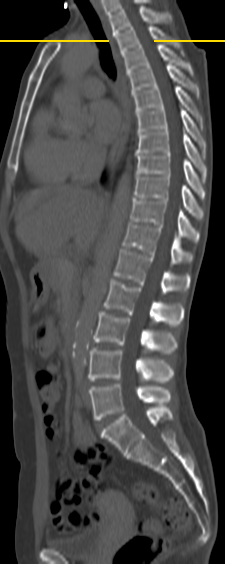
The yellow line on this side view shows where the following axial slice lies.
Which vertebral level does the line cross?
The slice is at T3.
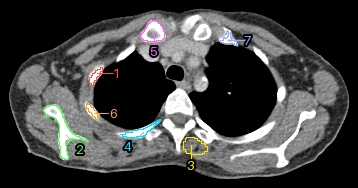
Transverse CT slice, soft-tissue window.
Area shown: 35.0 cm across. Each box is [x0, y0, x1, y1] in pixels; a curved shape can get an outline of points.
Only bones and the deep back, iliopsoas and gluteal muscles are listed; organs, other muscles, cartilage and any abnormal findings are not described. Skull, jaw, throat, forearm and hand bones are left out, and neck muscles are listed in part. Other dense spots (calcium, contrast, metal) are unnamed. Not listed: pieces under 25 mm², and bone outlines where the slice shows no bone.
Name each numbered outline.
1: right rib 2
2: right scapula
3: left paraspinal muscles
4: right rib 4
5: right clavicle
6: right rib 3
7: left rib 1
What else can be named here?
T3: [166, 89, 191, 114] and [163, 123, 190, 149]
Part of T4: [195, 130, 211, 142] and [146, 129, 159, 139] and [186, 120, 194, 126]
Left rib 2: [254, 49, 267, 63]
Left rib 3: [277, 86, 284, 100]
Left rib 4: [229, 123, 273, 143] and [194, 114, 215, 138]
Right rib 1: [117, 46, 133, 60]
Sternum: [181, 15, 201, 32] and [168, 23, 174, 28]
Left clavicle: [194, 24, 210, 39]
Left scapula: outline 304,111 313,111 314,115 300,124 296,135 285,146 284,165 277,166 277,157 273,153 241,155 249,149 279,147 294,133
Right paraspinal muscles: [148, 134, 173, 151]